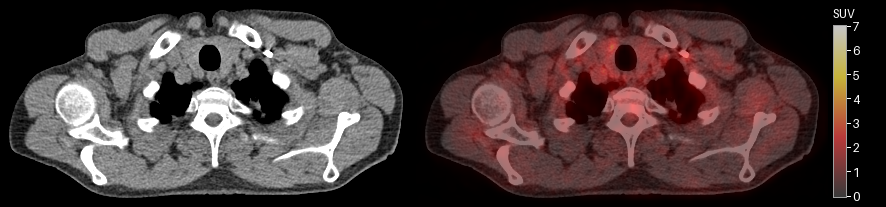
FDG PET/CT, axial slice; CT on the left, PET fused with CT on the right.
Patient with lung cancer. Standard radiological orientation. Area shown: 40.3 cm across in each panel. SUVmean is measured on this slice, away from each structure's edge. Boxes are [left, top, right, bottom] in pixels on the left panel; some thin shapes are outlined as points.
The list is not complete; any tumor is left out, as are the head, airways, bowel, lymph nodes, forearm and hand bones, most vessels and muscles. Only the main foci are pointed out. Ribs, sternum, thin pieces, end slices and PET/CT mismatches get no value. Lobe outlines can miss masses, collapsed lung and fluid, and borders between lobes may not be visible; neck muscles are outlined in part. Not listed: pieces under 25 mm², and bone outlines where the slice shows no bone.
Lower neck and top of the chest.
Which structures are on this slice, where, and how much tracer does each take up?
Left upper lobe, [234, 61, 285, 119], SUVmean 0.8. Right upper lobe at [153, 75, 190, 120]. Left thyroid lobe, [208, 38, 236, 74], SUVmean 1.6. Right thyroid lobe: [183, 38, 207, 69]. The left deep back muscles are at [222, 130, 250, 163], SUVmean 0.7. Right deep back muscles [177, 130, 208, 165]: SUVmean 0.8. The left clavicle is at [231, 25, 261, 48], SUVmean 1.1. Right clavicle, [148, 31, 180, 59], SUVmean 1.3. Right humerus [56, 83, 96, 127]: SUVmean 0.8. The left scapula is at outline 342,111 355,112 359,118 343,131 333,151 332,161 338,172 333,180 324,178 327,158 320,152 280,158 288,152 328,142, SUVmean 0.9. Right scapula outline 96,115 104,128 119,128 126,138 123,145 94,148 92,161 105,178 102,184 93,180 80,157 87,142 68,130 84,125: SUVmean 0.9. The vertebrae (parts of two levels) are at [197, 87, 230, 100] and outline 208,104 225,106 244,121 229,126 222,133 216,147 215,166 211,141 204,132 189,125 197,116 199,107, SUVmean 1.0. Right ribs at [145, 83, 158, 97] and [189, 99, 196, 110] and [139, 118, 158, 131]. Left ribs at [273, 73, 288, 88] and [230, 99, 249, 112] and [282, 109, 301, 123].
A focus of increased uptake lies in the right thyroid lobe, at [194, 44, 197, 50]; peak SUV 3.2 in this picture.